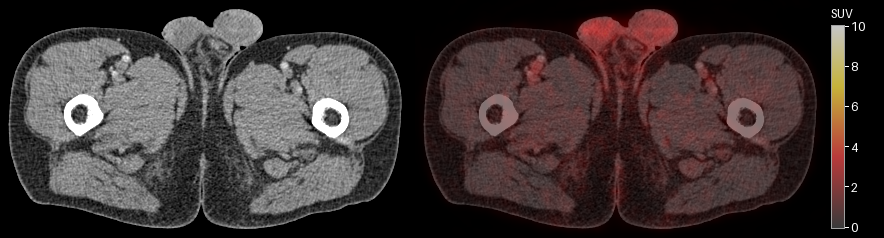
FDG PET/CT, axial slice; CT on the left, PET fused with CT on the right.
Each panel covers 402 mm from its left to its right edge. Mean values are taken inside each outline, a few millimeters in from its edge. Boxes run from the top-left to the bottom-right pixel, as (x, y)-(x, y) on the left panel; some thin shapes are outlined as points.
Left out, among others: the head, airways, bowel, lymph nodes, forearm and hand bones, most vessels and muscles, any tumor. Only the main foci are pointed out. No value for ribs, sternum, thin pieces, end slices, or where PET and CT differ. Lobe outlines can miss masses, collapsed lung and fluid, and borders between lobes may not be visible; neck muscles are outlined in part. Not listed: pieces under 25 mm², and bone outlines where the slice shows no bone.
Upper thighs.
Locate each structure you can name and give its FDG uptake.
[{"structure": "left gluteus maximus", "location": "(260, 155)-(358, 208)", "uptake": "mean SUV 0.6"}, {"structure": "right gluteus maximus", "location": "(55, 154)-(153, 208)", "uptake": "mean SUV 0.6"}, {"structure": "left femur", "location": "(312, 98)-(348, 137)", "uptake": "mean SUV 0.8"}, {"structure": "right femur", "location": "(64, 94)-(103, 135)", "uptake": "mean SUV 0.8"}]